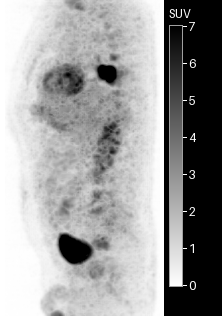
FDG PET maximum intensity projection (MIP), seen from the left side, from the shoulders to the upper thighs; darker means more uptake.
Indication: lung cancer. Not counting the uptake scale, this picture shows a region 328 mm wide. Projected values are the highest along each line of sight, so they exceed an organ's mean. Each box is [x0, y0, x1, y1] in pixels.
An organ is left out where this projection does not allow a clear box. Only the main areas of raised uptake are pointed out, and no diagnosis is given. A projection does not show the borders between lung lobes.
| Structure | Location | Uptake |
|---|---|---|
| heart | [33, 57, 103, 108] | peak over SUV 7, where the scale ends |
| urinary bladder | [56, 233, 96, 270] | peak over SUV 7, where the scale ends |
| kidney region | [86, 116, 126, 186] | peak SUV 6.3 in this picture |
An area of increased uptake lies at the level of the chest, covering [92, 63, 128, 87]; peak over SUV 7, where the scale ends. There is a focus of increased uptake at the level of the chest (peak SUV 5.0 in this picture), at [110, 55, 117, 60]. A focus of increased uptake lies at the level of the pelvis, at [96, 240, 108, 249]; peak SUV 4.8 in this picture. Focal uptake at the level of the lower neck, at [66, 0, 85, 10]: peak SUV 4.3 in this picture. Focal uptake at the level of the chest, at [95, 53, 102, 63]: peak SUV 4.1 in this picture.